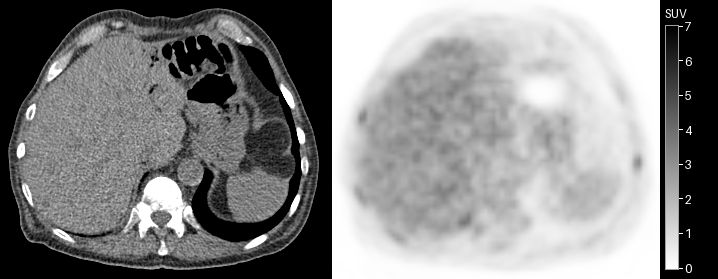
PET/CT with FDG, axial view; CT on the left, PET in inverted gray scale on the right.
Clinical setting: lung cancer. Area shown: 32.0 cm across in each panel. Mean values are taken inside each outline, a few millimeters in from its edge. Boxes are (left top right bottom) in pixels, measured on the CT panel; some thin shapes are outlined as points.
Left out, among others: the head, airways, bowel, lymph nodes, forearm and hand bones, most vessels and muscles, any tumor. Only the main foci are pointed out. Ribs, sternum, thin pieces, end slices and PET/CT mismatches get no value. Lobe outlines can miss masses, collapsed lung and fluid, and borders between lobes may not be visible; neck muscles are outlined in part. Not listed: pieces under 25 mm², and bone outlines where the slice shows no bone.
Level of the lung bases and upper abdomen.
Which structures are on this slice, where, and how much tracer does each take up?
Anatomy and uptake:
Liver: (25 35 185 233); SUVmean about 2.6
Left lower lobe: outline 279,91 288,106 298,138 301,174 296,193 284,216 264,233 239,240 218,236 200,222 192,208 195,192 206,172 210,179 204,194 205,207 212,217 225,223 264,223 278,214 288,200 291,180 297,170 297,157 292,150 291,126; SUVmean about 0.6, well below the liver
Left upper lobe: outline 243,46 256,49 264,55 274,85 278,88 276,93 260,79 251,61 243,53
Spleen: (226 169 287 222); SUVmean about 1.9, below the liver
Stomach: (185 72 248 171); SUVmean about 1.4, below the liver
Aorta: (177 160 204 185); SUVmean about 1.7, below the liver
Inferior vena cava: (143 149 151 159)
Left deep back muscles: (168 234 227 257); SUVmean about 0.8
Right deep back muscles: (105 234 157 254); SUVmean about 0.9
Vertebrae (parts of two levels): (138 177 184 236) and (158 243 167 254); SUVmean about 2.1
Right ribs: (49 63 60 79) and (26 103 34 119) and (17 143 24 156) and (21 183 31 204) and (125 208 138 230) and (52 229 71 240)
Left ribs: (280 84 293 107) and (297 128 304 142) and (302 157 307 173) and (291 194 299 214) and (183 206 199 227) and (246 235 267 247)